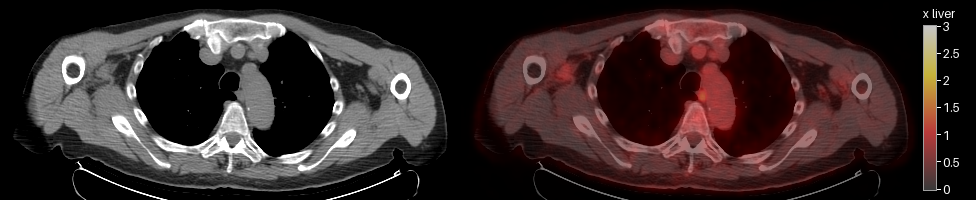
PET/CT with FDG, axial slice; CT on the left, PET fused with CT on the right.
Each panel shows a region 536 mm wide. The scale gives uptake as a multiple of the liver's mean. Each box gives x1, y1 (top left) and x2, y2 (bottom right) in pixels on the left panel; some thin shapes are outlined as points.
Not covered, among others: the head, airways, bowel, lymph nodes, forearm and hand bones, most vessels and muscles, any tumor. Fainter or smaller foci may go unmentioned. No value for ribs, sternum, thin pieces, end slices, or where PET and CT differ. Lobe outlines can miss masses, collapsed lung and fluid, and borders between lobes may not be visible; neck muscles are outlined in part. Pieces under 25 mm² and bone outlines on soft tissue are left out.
The slice passes through the chest.
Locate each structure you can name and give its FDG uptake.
Outlined structures:
- Left lower lobe: x1=254 y1=136 x2=302 y2=155
- Left upper lobe: x1=262 y1=34 x2=333 y2=146; mean uptake 0.2 times the liver's
- Right upper lobe: x1=136 y1=34 x2=234 y2=145; mean uptake 0.2 times the liver's
- Aorta: x1=244 y1=73 x2=273 y2=128; mean uptake 0.8 times the liver's
- Left deep back muscles: x1=235 y1=155 x2=252 y2=170
- Right deep back muscles: x1=203 y1=152 x2=225 y2=168; mean uptake 0.4 times the liver's
- Right clavicle: x1=207 y1=35 x2=222 y2=52
- Left humerus: x1=391 y1=73 x2=410 y2=99; mean uptake 0.3 times the liver's
- Right humerus: x1=62 y1=55 x2=84 y2=83; mean uptake 0.2 times the liver's
- Left scapula: outline 349,129 353,129 355,134 348,144 334,147 318,164 309,169 299,168 300,164 309,166 316,163
- Right scapula: outline 116,115 122,115 140,142 157,159 169,165 159,164 132,135 120,131 113,121 113,117; mean uptake 0.4 times the liver's
- Sternum: x1=209 y1=19 x2=269 y2=42
- Vertebrae (parts of two levels): x1=220 y1=105 x2=247 y2=134 and outline 222,138 230,149 242,140 244,145 257,156 258,161 253,161 242,152 231,152 227,148 208,156 202,155 216,146 and x1=227 y1=158 x2=231 y2=171; mean uptake 0.9 times the liver's
- Right ribs: x1=150 y1=38 x2=160 y2=46 and x1=134 y1=62 x2=142 y2=73 and x1=127 y1=85 x2=135 y2=99 and x1=135 y1=109 x2=146 y2=124 and outline 217,133 215,143 201,152 166,150 156,141 157,138 161,138 182,146 196,146
- Left ribs: x1=309 y1=44 x2=322 y2=61 and x1=330 y1=78 x2=337 y2=90 and x1=333 y1=102 x2=341 y2=114 and x1=322 y1=123 x2=333 y2=136 and x1=246 y1=134 x2=265 y2=156 and x1=278 y1=151 x2=310 y2=163